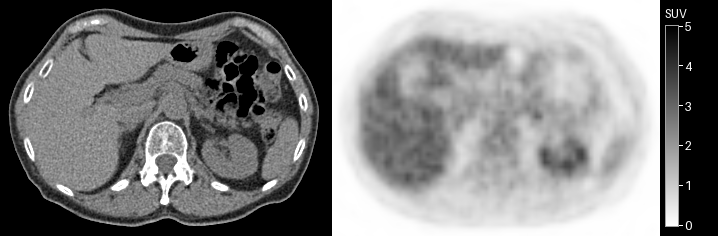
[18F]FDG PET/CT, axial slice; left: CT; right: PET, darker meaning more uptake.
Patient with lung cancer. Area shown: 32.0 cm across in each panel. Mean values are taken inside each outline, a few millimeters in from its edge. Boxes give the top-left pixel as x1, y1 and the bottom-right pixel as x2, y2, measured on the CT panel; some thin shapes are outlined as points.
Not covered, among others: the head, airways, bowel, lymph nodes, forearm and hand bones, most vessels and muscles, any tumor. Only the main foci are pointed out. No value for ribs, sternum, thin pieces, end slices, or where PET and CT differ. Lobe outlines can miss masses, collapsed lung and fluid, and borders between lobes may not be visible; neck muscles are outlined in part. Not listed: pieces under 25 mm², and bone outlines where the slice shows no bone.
Abdomen.
Left adrenal gland: x1=195 y1=107 x2=208 y2=118. Right adrenal gland at x1=119 y1=125 x2=136 y2=135. Left kidney x1=202 y1=134 x2=258 y2=178: SUVmean 2.9. Liver, x1=28 y1=34 x2=171 y2=190, SUVmean 2.6. Pancreas x1=143 y1=65 x2=198 y2=92 and x1=228 y1=119 x2=234 y2=126: SUVmean 1.6. The spleen is at x1=262 y1=119 x2=298 y2=178, SUVmean 1.5. Stomach, x1=166 y1=42 x2=213 y2=69, SUVmean 1.1. The aorta is at x1=162 y1=94 x2=187 y2=118, SUVmean 2.0. Inferior vena cava, x1=119 y1=104 x2=150 y2=124, SUVmean 2.1. The portal and splenic vein is at x1=119 y1=91 x2=141 y2=100. The left deep back muscles are at x1=172 y1=181 x2=244 y2=212, SUVmean 0.9. Right deep back muscles, x1=92 y1=185 x2=158 y2=212, SUVmean 0.9. The vertebrae (parts of two levels) are at x1=139 y1=122 x2=194 y2=184 and x1=160 y1=173 x2=182 y2=203, SUVmean 2.1. The right ribs are at x1=40 y1=59 x2=51 y2=75 and x1=25 y1=82 x2=33 y2=101 and x1=25 y1=137 x2=33 y2=160 and x1=111 y1=181 x2=127 y2=189 and x1=57 y1=184 x2=71 y2=195. The left ribs are at x1=285 y1=65 x2=295 y2=78 and x1=299 y1=94 x2=305 y2=109 and x1=294 y1=139 x2=304 y2=160 and x1=263 y1=179 x2=276 y2=189 and x1=212 y1=182 x2=227 y2=190.